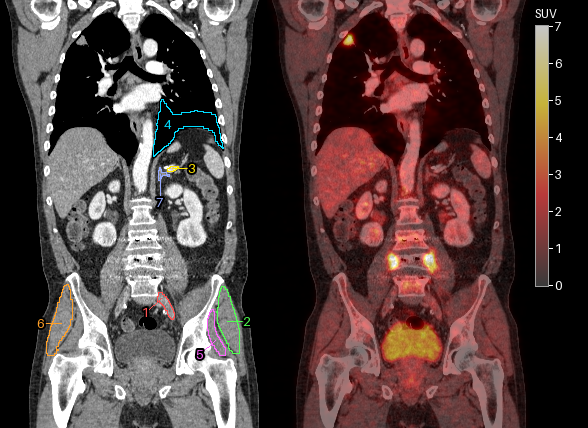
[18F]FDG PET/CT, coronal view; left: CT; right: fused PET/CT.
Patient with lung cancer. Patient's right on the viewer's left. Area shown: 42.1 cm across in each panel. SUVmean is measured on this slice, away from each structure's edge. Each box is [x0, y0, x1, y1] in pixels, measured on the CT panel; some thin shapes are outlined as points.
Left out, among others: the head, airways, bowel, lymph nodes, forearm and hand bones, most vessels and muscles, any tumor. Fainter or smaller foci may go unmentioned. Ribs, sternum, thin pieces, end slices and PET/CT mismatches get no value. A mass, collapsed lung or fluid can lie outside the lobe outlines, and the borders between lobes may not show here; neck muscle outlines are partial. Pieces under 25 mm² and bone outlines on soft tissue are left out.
The plane lies in the middle of the trunk.
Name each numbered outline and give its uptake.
1: left iliac vein, SUVmean about 1.6, below the liver
2: left gluteus medius, SUVmean about 1.1
3: portal and splenic vein
4: left lower lobe, SUVmean about 0.5, well below the liver
5: left gluteus minimus, SUVmean about 1.1
6: right gluteus medius, SUVmean about 1.1
7: left adrenal gland
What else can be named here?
Right adrenal gland: [112, 161, 120, 170]
Urinary bladder: [115, 331, 174, 361]; peak SUV 5.3 in this picture
Left kidney: [165, 184, 205, 246]; SUVmean about 1.9, similar to the liver
Right kidney: [92, 222, 115, 246] and [88, 191, 105, 218] and [108, 180, 119, 191]; SUVmean about 2.3, above the liver
Liver: [48, 127, 117, 218]; SUVmean about 2.0
Right lower lobe: [49, 99, 136, 163]; SUVmean about 0.6, well below the liver
Right middle lobe: [55, 89, 103, 113]; SUVmean about 0.5, well below the liver
Left upper lobe: [140, 14, 214, 113]; SUVmean about 0.5, well below the liver
Right upper lobe: [57, 13, 128, 96]; SUVmean about 0.5, well below the liver
Spleen: [203, 144, 223, 177] and [167, 142, 180, 152]; SUVmean about 1.7, similar to the liver
Left atrium: [120, 88, 145, 109]; SUVmean about 2.0, similar to the liver
Aorta: [132, 118, 152, 191] and [143, 39, 156, 55]; SUVmean about 1.8, similar to the liver
Right iliac vein: [114, 287, 129, 315]; SUVmean about 1.2, below the liver
Pulmonary artery: [147, 61, 163, 73] and [101, 77, 112, 90]; SUVmean about 1.9, similar to the liver
Right gluteus minimus: outline 74,303 82,315 82,329 75,344 63,351 59,351 59,347 67,338 76,320 76,314 73,310; SUVmean about 1.1
Left psoas: [158, 221, 185, 293]; SUVmean about 1.1
Left iliopsoas: [178, 282, 210, 320]; SUVmean about 1.0
Right iliopsoas: outline 121,231 124,232 125,246 117,258 119,269 122,272 122,284 105,318 102,319 85,303 80,285 82,283 84,288 93,296 100,297 102,295 101,274 104,262 114,248; SUVmean about 0.9
Left ilium and acetabulum: outline 215,274 221,277 223,281 206,318 205,336 210,348 207,351 196,351 188,357 187,360 194,369 192,372 177,374 176,363 182,333 184,332 182,329 184,324 206,304 212,291 212,276; SUVmean about 1.2
Left inferior pubic (ischiopubic) ramus: [159, 384, 169, 398]
Right ilium and acetabulum: outline 73,272 77,275 78,290 81,298 105,326 112,362 110,375 96,370 95,366 100,359 99,354 80,345 79,339 84,333 83,315 71,291 71,284 66,280 66,277; SUVmean about 1.3
Right inferior pubic (ischiopubic) ramus and ischium: [115, 386, 124, 398]
Left clavicle: [170, 0, 181, 8]
Right clavicle: [78, 0, 90, 7]
Left femur: [187, 348, 236, 427]; SUVmean about 0.6
Right femur: [48, 346, 100, 427]; SUVmean about 0.7
Left humerus: [203, 0, 233, 21]; SUVmean about 0.5
Right humerus: [31, 0, 60, 20]; SUVmean about 0.4
Left scapula: [189, 0, 195, 6] and [209, 19, 218, 24]
Right scapula: [41, 15, 59, 29] and [67, 0, 75, 8]; SUVmean about 1.2
Vertebrae (parts of 7 levels): [118, 0, 142, 13] and [123, 14, 138, 27] and [135, 198, 149, 200] and [130, 206, 153, 223] and [126, 229, 160, 248] and [125, 253, 162, 269] and [125, 275, 162, 295]; SUVmean about 2.1 away from the foci
Right ribs: [92, 2, 114, 16] and [71, 31, 79, 36] and [59, 54, 63, 62] and [55, 74, 58, 81] and [50, 91, 55, 98] and [48, 106, 54, 115] and [46, 123, 52, 131] and [45, 141, 49, 149] and [45, 165, 48, 175] and [46, 197, 50, 205] and [53, 229, 56, 231]
Left ribs: [146, 1, 173, 18] and [186, 32, 194, 36] and [200, 50, 204, 57] and [207, 69, 211, 76] and [212, 84, 216, 90] and [215, 99, 220, 107] and [218, 114, 223, 124] and [221, 133, 225, 141] and [225, 157, 230, 166] and [228, 186, 231, 193] and [226, 221, 230, 228]
There is a focus of increased uptake at the edge of the spine (peak over SUV 7, where the scale ends), at [156, 252, 168, 271]. A focus of increased uptake lies at the edge of the spine, at [120, 253, 130, 268]; peak over SUV 7, where the scale ends. There is a focus of increased uptake in the right lung field, in or next to the right upper lobe (peak SUV 6.1 in this picture), at [76, 33, 86, 45].